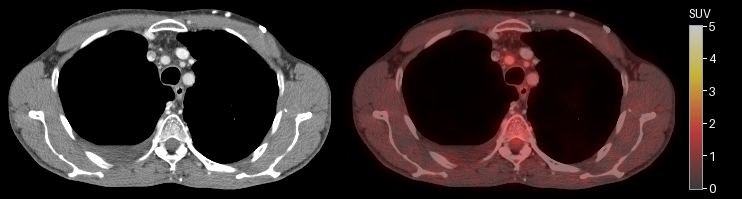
18F-FDG PET/CT, axial slice; left: CT; right: fused PET/CT.
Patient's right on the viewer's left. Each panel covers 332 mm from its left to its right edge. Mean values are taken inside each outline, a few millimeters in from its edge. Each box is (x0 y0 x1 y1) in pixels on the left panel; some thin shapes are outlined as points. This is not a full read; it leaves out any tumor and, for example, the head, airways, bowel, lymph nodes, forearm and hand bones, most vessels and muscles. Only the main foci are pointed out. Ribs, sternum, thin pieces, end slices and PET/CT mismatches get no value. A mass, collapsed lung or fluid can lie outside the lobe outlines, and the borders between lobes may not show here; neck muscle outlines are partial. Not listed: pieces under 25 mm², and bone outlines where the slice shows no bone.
Chest.
The lower lobe of the right lung is at (98 142 139 157). Upper lobe of the left lung, (180 32 277 161), mean SUV 0.2. Upper lobe of the right lung, (60 32 173 146), mean SUV 0.1. Left paraspinal muscles (178 159 202 177): mean SUV 0.7. Right paraspinal muscles (138 159 168 177): mean SUV 0.6. Left scapula at outline 305,112 309,112 311,115 298,125 296,141 285,156 281,157 275,164 274,169 278,173 276,176 269,174 243,177 237,176 241,172 254,175 266,170 292,143 296,133 296,117. The right scapula is at outline 32,110 42,112 48,140 58,154 84,171 101,172 102,175 71,175 70,173 73,170 71,165 62,159 47,143 43,123 29,115 29,112. The sternum is at (147 18 185 33). The vertebrae (parts of two levels) are at (157 115 188 141) and (158 147 166 152) and (177 147 185 152) and (155 149 185 168), mean SUV 1.5. Right ribs: (80 32 105 47) and (52 70 57 91) and (61 118 74 138) and (138 139 155 161) and (87 153 113 168). The left ribs are at (227 30 246 43) and (277 75 282 94) and (272 113 279 134) and outline 189,138 192,146 200,154 210,161 225,165 230,169 228,171 208,169 188,149 186,142 and (251 144 265 161).